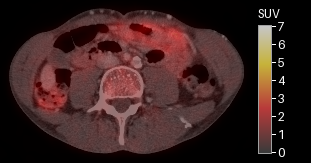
[18F]FDG PET/CT, axial view; PET fused with CT.
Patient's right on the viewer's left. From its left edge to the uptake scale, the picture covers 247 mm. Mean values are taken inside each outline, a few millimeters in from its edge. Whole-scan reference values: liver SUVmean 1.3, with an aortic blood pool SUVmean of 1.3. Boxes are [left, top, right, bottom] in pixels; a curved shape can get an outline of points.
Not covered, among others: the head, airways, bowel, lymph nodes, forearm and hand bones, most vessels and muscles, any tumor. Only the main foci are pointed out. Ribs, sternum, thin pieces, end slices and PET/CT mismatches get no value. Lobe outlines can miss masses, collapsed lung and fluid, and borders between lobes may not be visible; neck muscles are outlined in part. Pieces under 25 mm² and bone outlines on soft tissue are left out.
Abdomen.
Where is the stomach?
At [129, 23, 162, 32] and [127, 32, 149, 40].
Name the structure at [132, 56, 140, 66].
Left common iliac artery.
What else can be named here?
Right deep back muscles: [61, 116, 117, 149]; SUVmean 0.6
Vertebra: outline 119,66 135,70 143,81 142,92 134,97 103,99 118,113 137,106 134,114 125,118 123,143 119,143 118,118 103,108 90,109 101,100 99,86 104,73; SUVmean 1.4
Left psoas: [144, 67, 177, 103]; SUVmean 0.7
Left deep back muscles: [127, 113, 183, 151]; SUVmean 0.6
Liver: [41, 64, 52, 80]
Right psoas: [70, 66, 98, 106]; SUVmean 0.7
Inferior vena cava: [98, 55, 117, 68]
Right common iliac artery: [123, 53, 129, 60]